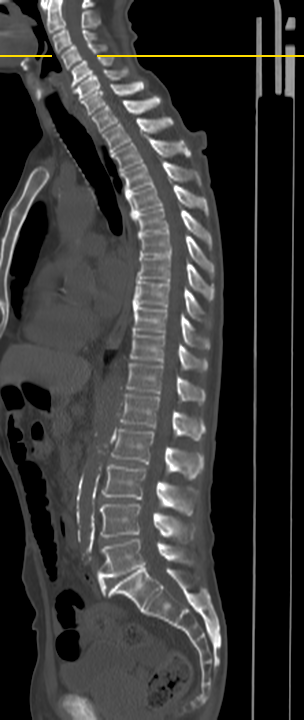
The yellow line on this side view shows where the following axial slice lies.
The line crosses the C4 vertebral body.
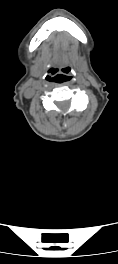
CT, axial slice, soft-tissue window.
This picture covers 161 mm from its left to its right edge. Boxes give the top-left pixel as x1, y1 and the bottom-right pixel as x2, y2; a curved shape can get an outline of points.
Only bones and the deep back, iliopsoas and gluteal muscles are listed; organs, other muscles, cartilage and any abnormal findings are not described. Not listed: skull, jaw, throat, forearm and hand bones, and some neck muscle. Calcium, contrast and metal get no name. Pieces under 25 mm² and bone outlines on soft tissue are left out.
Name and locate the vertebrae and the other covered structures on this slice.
[{"structure": "C4 vertebra", "location": "x1=41 y1=86 x2=84 y2=110"}, {"structure": "part of C5", "location": "x1=69 y1=100 x2=85 y2=111"}]